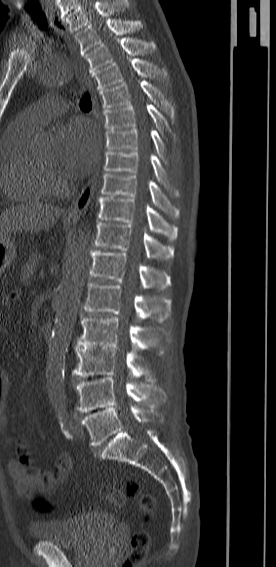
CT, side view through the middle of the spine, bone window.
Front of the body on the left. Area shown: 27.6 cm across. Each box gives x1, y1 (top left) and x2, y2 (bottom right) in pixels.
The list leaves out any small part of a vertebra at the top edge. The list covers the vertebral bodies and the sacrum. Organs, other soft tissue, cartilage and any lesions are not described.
C7: x1=58 y1=0 x2=77 y2=13 (only partly shown). The T1 vertebra is at x1=66 y1=10 x2=87 y2=29. The T2 vertebra is at x1=76 y1=28 x2=99 y2=50. The T3 vertebra is at x1=87 y1=47 x2=111 y2=68. T4: x1=97 y1=66 x2=121 y2=86. T5 at x1=101 y1=85 x2=129 y2=107. T6: x1=105 y1=107 x2=135 y2=128. T7: x1=106 y1=130 x2=137 y2=149. T8: x1=105 y1=152 x2=137 y2=170. The T9 vertebra is at x1=102 y1=176 x2=137 y2=196. T10: x1=99 y1=197 x2=134 y2=222. T11 at x1=96 y1=225 x2=131 y2=249. T12 at x1=91 y1=253 x2=125 y2=279. The L1 vertebra is at x1=85 y1=283 x2=120 y2=311. The L2 vertebra is at x1=81 y1=319 x2=117 y2=346. L3: x1=77 y1=347 x2=114 y2=375. L4: x1=79 y1=379 x2=114 y2=411. L5: x1=84 y1=408 x2=120 y2=444. The sacrum and coccyx are at x1=99 y1=429 x2=190 y2=547.